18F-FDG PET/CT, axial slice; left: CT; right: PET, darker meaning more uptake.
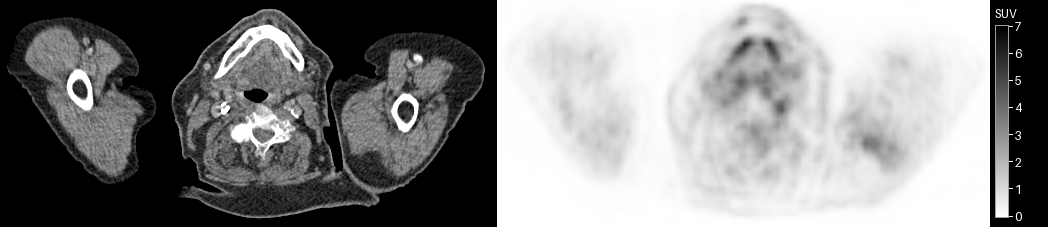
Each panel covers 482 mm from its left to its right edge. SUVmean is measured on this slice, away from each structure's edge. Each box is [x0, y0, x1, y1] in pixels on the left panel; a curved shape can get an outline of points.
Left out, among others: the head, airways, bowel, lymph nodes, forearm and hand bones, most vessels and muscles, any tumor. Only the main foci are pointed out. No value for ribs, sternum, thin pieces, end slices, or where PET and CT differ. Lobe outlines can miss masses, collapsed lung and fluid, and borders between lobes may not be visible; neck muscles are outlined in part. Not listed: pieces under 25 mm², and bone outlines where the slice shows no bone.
Level of the upper cervical spine.
Left humerus [392, 93, 417, 132]: SUVmean 0.8. Right humerus, [67, 69, 92, 110], SUVmean 0.7. The cervical vertebra is at outline 254,112 260,117 273,114 280,122 288,120 294,128 288,131 288,139 269,145 263,158 251,139 237,141 232,138 235,126 247,125 249,120 246,117, SUVmean 1.8.
A focus of increased uptake lies at the level of the upper neck, over 4 cm in front of the spine, at [234, 38, 257, 61]; peak SUV 5.9 in this picture. Focal uptake at the level of the upper neck, over 4 cm in front of the spine, at [265, 39, 282, 62]: peak SUV 5.8 in this picture. There is a focus of increased uptake at the level of the upper neck, left of the midline, in front of the spine (peak SUV 4.6 in this picture), at [278, 101, 287, 113]. A focus of increased uptake lies at the level of the upper neck, right of the midline, in front of the spine, at [237, 74, 250, 94]; peak SUV 4.5 in this picture. Focal uptake in the left arm or shoulder, at [367, 139, 380, 148]: peak SUV 4.0 in this picture. A focus of increased uptake lies at the level of the upper neck, near the midline, in front of the spine, at [258, 72, 272, 95]; peak SUV 3.9 in this picture.